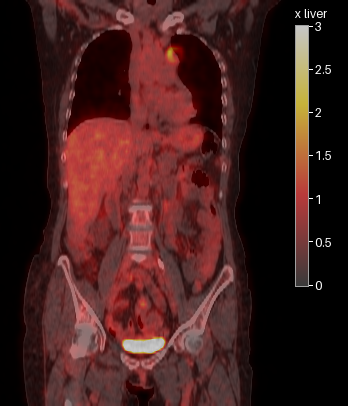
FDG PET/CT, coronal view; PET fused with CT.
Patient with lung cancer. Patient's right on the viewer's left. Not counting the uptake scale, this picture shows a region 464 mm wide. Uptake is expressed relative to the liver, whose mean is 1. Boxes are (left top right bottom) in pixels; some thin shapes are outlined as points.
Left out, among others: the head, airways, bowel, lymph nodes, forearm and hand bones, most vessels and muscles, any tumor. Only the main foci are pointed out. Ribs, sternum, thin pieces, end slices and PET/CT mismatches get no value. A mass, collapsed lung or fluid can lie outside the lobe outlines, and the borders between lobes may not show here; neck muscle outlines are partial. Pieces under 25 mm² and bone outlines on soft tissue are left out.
The plane lies in the middle of the trunk.
| Structure | Location | Uptake |
|---|---|---|
| bladder | (119 340 163 352) | peak above the display maximum of 3 x liver |
| liver | (66 119 149 236) | mean uptake on this slice 1.1 times the whole liver's mean |
| lower lobe of the left lung | (190 103 222 136) | about 0.2 x liver |
| lower lobe of the right lung | (67 97 129 133) | about 0.4 x liver |
| middle lobe of the right lung | (75 81 129 105) | about 0.3 x liver |
| upper lobe of the left lung | (171 34 220 108) | about 0.3 x liver |
| upper lobe of the right lung | (75 31 130 86) | about 0.2 x liver |
| pancreas | (159 153 181 177) | about 0.6 x liver |
| stomach with its contents | (154 125 203 152) | about 0.9 x liver |
| left lobe of the thyroid | (150 3 162 21) | - |
| right lobe of the thyroid | (135 0 150 21) | - |
| heart muscle | outline 174,91 186,91 192,97 195,115 185,124 168,124 167,121 161,121 160,116 166,116 167,119 184,119 185,116 189,115 190,109 186,97 173,96 | - |
| left atrium | (155 94 167 111) | - |
| right atrium | (130 91 151 118) | about 0.7 x liver |
| left ventricle | (161 94 189 118) | about 0.7 x liver |
| aorta | (139 50 162 96) and (137 162 149 196) | about 0.8 x liver |
| left iliac artery | (157 256 167 286) | - |
| left iliac vein | (143 256 155 268) and (169 297 175 314) | - |
| right iliac vein | (121 253 130 271) and (106 284 115 308) | - |
| IVC | (122 150 135 193) and (130 112 145 136) | about 0.8 x liver |
| pulmonary artery | (155 66 173 83) | about 0.7 x liver |
| left gluteus medius | (221 284 234 333) | about 0.3 x liver |
| right gluteus medius | (44 265 63 346) | about 0.3 x liver |
| left gluteus minimus | (209 294 222 339) | about 0.3 x liver |
| right gluteus minimus | (60 284 74 336) | about 0.3 x liver |
| left iliopsoas muscle | outline 162,247 164,247 176,265 186,300 189,300 190,297 199,297 200,294 206,294 213,284 210,293 192,312 188,321 184,321 183,324 178,321 174,303 171,302 167,293 161,255 and (198 347 212 374) | about 0.3 x liver |
| right iliopsoas muscle | outline 117,234 121,237 121,255 118,262 118,271 115,275 110,296 104,303 99,318 97,318 89,303 79,293 74,278 76,281 82,281 83,284 90,284 94,290 97,289 99,286 100,265 111,240 and (75 362 84 377) | about 0.4 x liver |
| left pelvic bone | outline 224,265 230,265 233,272 233,280 230,280 216,294 214,302 211,303 202,333 191,333 188,339 185,340 184,349 172,349 169,346 164,355 152,365 152,368 142,368 141,362 143,359 151,359 160,350 165,350 169,340 174,336 178,328 193,318 199,306 207,299 219,280 | about 0.5 x liver |
| right iliac bone and acetabulum | outline 60,256 66,256 68,259 71,280 74,286 77,287 80,296 88,303 93,314 96,315 97,321 104,331 107,344 104,349 100,349 100,340 96,339 94,333 89,333 88,330 77,330 75,327 75,303 62,265 58,264 | about 0.6 x liver |
| right pubis | (120 353 138 368) | - |
| left clavicle | (162 12 183 30) | - |
| right clavicle | (116 9 132 24) | - |
| left femur | (185 334 202 352) | about 0.2 x liver |
| right femur | (70 328 97 358) and (64 397 71 405) | about 0.3 x liver |
| vertebrae (parts of three levels) | (130 209 151 227) and (130 231 151 246) and (133 253 144 261) | about 0.8 x liver |
| right ribs | (111 25 121 30) and (93 34 99 40) and (81 44 86 49) and (75 59 80 65) and (72 75 76 80) and (70 91 74 99) and (66 109 69 118) and (63 131 66 140) and (62 153 65 161) and (64 181 66 186) | - |
| left ribs | (178 28 188 33) and (201 37 205 43) and (213 50 219 58) and (219 62 224 71) and (221 78 225 86) and (222 97 226 105) and (222 116 225 124) and (222 137 225 146) and (222 162 225 171) and (220 191 222 199) | - |
Focal uptake in the chest, left of the midline, next to the upper lobe of the left lung, at (167 47 175 61): up to 2.1 x liver.